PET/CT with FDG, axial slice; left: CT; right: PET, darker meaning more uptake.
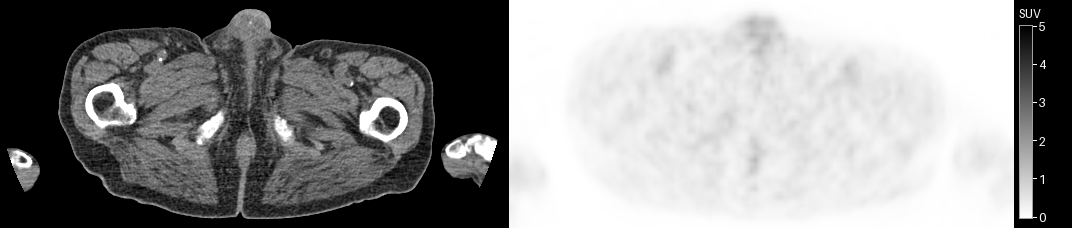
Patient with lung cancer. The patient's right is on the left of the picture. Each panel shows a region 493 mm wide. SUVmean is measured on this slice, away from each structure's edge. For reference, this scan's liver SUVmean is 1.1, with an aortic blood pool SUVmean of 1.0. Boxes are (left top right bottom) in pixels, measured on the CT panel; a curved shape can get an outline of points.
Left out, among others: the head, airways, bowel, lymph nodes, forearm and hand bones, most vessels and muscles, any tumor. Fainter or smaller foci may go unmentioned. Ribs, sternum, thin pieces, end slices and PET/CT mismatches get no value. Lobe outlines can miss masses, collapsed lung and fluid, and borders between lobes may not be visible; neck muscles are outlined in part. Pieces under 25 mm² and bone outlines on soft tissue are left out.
The slice passes through the pelvis.
[{"structure": "left gluteus maximus", "location": "(267 149 385 203)", "uptake": "mean SUV 0.4"}, {"structure": "right gluteus maximus", "location": "(112 141 214 200)", "uptake": "mean SUV 0.4"}, {"structure": "left ischium", "location": "(273 115 291 141)"}, {"structure": "right ischium", "location": "(198 112 223 143)"}, {"structure": "left femur", "location": "(359 97 407 142)", "uptake": "mean SUV 0.4"}, {"structure": "right femur", "location": "(85 83 135 128)", "uptake": "mean SUV 0.4"}]